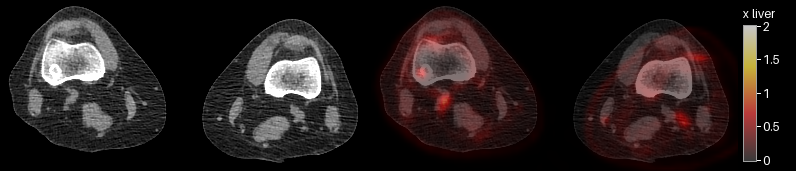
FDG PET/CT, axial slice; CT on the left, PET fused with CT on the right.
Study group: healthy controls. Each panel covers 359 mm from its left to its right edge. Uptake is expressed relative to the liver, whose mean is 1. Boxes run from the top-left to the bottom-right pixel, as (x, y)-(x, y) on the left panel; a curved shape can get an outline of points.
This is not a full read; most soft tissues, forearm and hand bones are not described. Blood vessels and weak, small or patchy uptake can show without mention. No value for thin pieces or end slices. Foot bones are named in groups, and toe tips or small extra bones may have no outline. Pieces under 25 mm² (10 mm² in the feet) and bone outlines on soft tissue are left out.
Knee region.
On this slice:
- Left femur: (264, 57)-(320, 98); mean uptake 0.2 times the liver's
- Right femur: (41, 39)-(105, 85); mean uptake 0.1 times the liver's